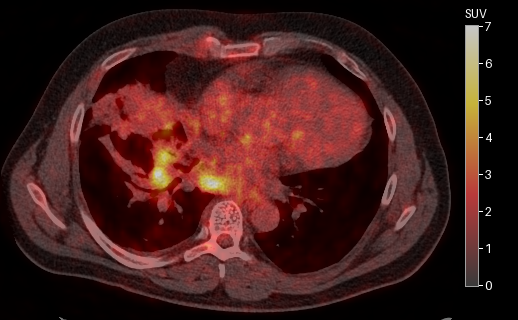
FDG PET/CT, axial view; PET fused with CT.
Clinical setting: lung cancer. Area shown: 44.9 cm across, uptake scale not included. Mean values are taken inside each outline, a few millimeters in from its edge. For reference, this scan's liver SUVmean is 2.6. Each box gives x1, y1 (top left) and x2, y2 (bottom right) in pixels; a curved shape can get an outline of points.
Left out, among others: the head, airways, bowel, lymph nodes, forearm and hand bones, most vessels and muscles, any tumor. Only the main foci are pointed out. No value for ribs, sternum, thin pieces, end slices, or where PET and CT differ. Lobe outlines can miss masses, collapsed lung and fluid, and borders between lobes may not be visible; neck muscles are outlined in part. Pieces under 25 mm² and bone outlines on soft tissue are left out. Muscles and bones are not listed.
Level of the lung bases and upper abdomen.
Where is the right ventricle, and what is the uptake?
At x1=237 y1=65 x2=334 y2=113; SUVmean about 1.5, below the liver.
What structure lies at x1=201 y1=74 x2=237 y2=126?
Right atrium, SUVmean about 2.4, similar to the liver.
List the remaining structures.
Right lower lobe: outline 88,130 100,131 96,140 112,163 127,176 127,179 122,177 119,180 131,194 124,206 131,209 138,203 155,204 156,211 161,214 155,222 157,226 165,223 165,216 173,208 184,220 185,208 173,197 177,191 188,194 196,188 200,195 210,194 193,231 152,250 124,244 120,238 117,241 106,233 91,213 81,184 81,136 and x1=114 y1=135 x2=150 y2=170; SUVmean about 0.7, well below the liver
Liver: x1=126 y1=90 x2=166 y2=130
Left upper lobe: outline 324,56 330,56 357,77 373,97 387,134 384,162 354,162 343,166 368,146 374,132 374,117 360,94 332,73 and x1=291 y1=168 x2=331 y2=178; SUVmean about 0.5, well below the liver
Left lower lobe: x1=255 y1=162 x2=385 y2=272; SUVmean about 0.6, well below the liver
Myocardium: x1=286 y1=85 x2=368 y2=169; SUVmean about 1.8, below the liver
Left atrium: x1=217 y1=139 x2=279 y2=190; SUVmean about 2.4, similar to the liver
Left ventricle: x1=301 y1=103 x2=354 y2=153; SUVmean about 1.8, below the liver
Right middle lobe: outline 152,53 174,54 163,65 163,88 154,88 148,78 122,89 98,113 91,129 84,130 84,117 87,111 94,109 95,94 107,71 118,63 and x1=94 y1=126 x2=109 y2=134 and x1=110 y1=133 x2=119 y2=142; SUVmean about 0.8, well below the liver
Aorta: x1=229 y1=96 x2=270 y2=138 and x1=252 y1=202 x2=279 y2=232; SUVmean about 1.9, below the liver
A focus of increased uptake lies in the lower chest or upper abdomen, right of the midline, at x1=152 y1=150 x2=172 y2=187; peak over SUV 7, where the scale ends. A focus of increased uptake lies in the chest, near the midline, next to the left atrium and the right lower lobe, at x1=199 y1=174 x2=227 y2=191; peak over SUV 7, where the scale ends.